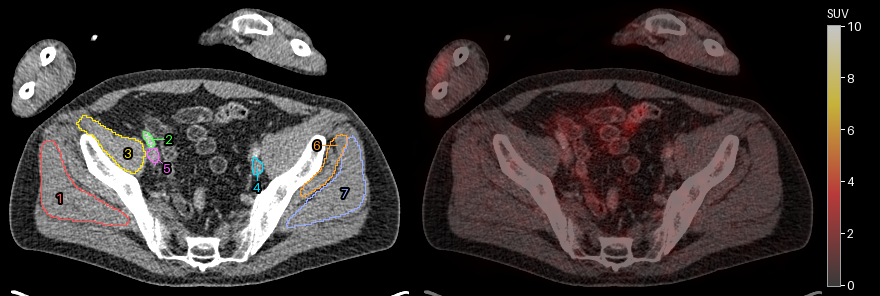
PET/CT with FDG, transverse slice; left: CT; right: fused PET/CT.
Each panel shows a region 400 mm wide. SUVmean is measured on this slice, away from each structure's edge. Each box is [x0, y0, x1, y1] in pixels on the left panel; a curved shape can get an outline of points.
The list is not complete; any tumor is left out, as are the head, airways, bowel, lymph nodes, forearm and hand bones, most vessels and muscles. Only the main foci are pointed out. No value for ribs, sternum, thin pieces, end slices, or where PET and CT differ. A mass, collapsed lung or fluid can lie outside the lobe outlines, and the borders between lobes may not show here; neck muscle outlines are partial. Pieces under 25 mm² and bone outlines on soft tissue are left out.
Pelvic level.
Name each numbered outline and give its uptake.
1: right gluteus medius, SUVmean 0.6
2: right iliac artery
3: right iliopsoas, SUVmean 0.5
4: left iliac vein
5: right iliac vein
6: left gluteus minimus, SUVmean 0.6
7: left gluteus medius, SUVmean 0.5
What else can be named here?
Left iliac artery: [252, 143, 258, 156]
Left gluteus maximus: outline 346,222 355,222 359,227 349,236 296,251 263,270 250,268 250,263 259,255 271,251 292,235; SUVmean 0.5
Right gluteus maximus: outline 41,214 58,222 106,229 128,238 151,251 160,268 150,270 117,254 50,236 39,227; SUVmean 0.4
Right gluteus minimus: outline 62,134 74,138 86,167 114,192 115,200 90,190 70,171 61,144; SUVmean 0.6
Left iliopsoas: [259, 112, 329, 174]; SUVmean 0.6
Left ilium: outline 313,135 325,138 319,170 292,192 271,233 253,251 255,212 261,194 270,181 301,156; SUVmean 0.8
Right ilium: outline 84,134 91,135 115,165 137,180 155,229 151,241 147,242 135,215 115,189 90,171 81,147; SUVmean 0.7
Sacrum: outline 258,197 254,209 252,251 248,252 245,261 230,259 215,265 207,265 201,270 198,265 193,267 183,259 159,257 153,250 157,222 159,226 163,226 163,241 172,254 185,255 189,250 187,237 200,237 217,238 218,256 231,257 243,242 244,237 241,232 250,224 253,205; SUVmean 0.5